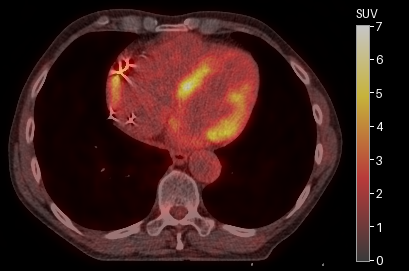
[18F]FDG PET/CT, axial slice; fused image.
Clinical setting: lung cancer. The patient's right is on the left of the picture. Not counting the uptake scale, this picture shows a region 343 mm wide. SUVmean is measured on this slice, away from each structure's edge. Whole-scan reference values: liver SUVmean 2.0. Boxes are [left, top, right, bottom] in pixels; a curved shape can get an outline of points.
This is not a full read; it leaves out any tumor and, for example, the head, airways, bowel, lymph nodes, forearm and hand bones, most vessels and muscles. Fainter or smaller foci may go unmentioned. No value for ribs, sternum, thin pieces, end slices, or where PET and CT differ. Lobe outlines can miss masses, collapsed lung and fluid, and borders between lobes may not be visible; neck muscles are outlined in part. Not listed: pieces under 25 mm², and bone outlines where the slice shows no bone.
The slice passes through the chest.
Outlined structures:
Left lower lobe: [203, 95, 314, 227]; SUVmean 0.3, well below the liver
Right lower lobe: [35, 126, 171, 230]; SUVmean 0.4, well below the liver
Right middle lobe: [34, 32, 134, 147]; SUVmean 0.3, well below the liver
Left upper lobe: outline 235,32 259,38 273,48 290,66 307,94 278,99 270,107 255,113 263,82 261,68 252,52 235,37; SUVmean 0.2, well below the liver
Myocardium: outline 226,48 250,52 259,65 262,82 247,127 228,141 214,141 212,135 233,126 248,104 252,90 249,63 234,54 221,57 199,81 180,95 179,104 175,91 184,75 201,60; SUVmean 3.5, above the liver
Left atrium: [168, 108, 211, 145]; SUVmean 2.2, similar to the liver
Right atrium: [108, 58, 173, 137]; SUVmean 1.9, similar to the liver
Left ventricle: [180, 55, 251, 134]; SUVmean 2.3, above the liver
Right ventricle: [144, 35, 228, 91]; SUVmean 1.7, similar to the liver
Aorta: [189, 151, 220, 184]; SUVmean 1.6, below the liver
Left deep back muscles: [184, 231, 240, 250]; SUVmean 0.7
Right deep back muscles: [123, 231, 174, 250]; SUVmean 0.7
Sternum: [155, 24, 186, 30]
Vertebrae (parts of two levels): [148, 171, 211, 236] and [177, 232, 182, 248]; SUVmean 0.8
Right ribs: [32, 72, 45, 97] and [26, 120, 34, 142] and [32, 158, 40, 182] and [52, 203, 82, 234] and [106, 222, 142, 238]
Left ribs: [292, 63, 308, 84] and [312, 105, 320, 124] and [315, 145, 320, 164] and [286, 186, 308, 218] and [222, 225, 254, 236]